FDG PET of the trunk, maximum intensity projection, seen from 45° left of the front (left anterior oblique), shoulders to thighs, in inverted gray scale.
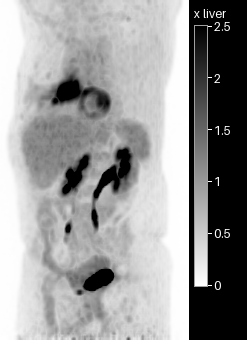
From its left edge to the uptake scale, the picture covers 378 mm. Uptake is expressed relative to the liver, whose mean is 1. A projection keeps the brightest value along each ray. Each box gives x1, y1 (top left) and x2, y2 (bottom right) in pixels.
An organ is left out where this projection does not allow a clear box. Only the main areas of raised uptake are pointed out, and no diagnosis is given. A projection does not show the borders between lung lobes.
Organs that stand out:
Heart: x1=51 y1=79 x2=111 y2=123; peak above 2.5 times the liver's mean, the top of the scale
Liver: x1=17 y1=112 x2=97 y2=190; projected value about 1.1 x the liver's mean
Spleen: x1=109 y1=117 x2=149 y2=165; projected value about 1.1 x the liver's mean
Left kidney: x1=101 y1=144 x2=141 y2=198; peak above 2.5 times the liver's mean, the top of the scale
Right kidney: x1=58 y1=152 x2=95 y2=200; peak above 2.5 times the liver's mean, the top of the scale
Urinary bladder: x1=70 y1=272 x2=110 y2=295; peak above 2.5 times the liver's mean, the top of the scale
An area of increased uptake lies in the chest, right of the midline, covering x1=42 y1=69 x2=84 y2=105; peak above 2.5 times the liver's mean, the top of the scale.
Further increased uptake at x1=91 y1=209 x2=98 y2=228 (peak above 2.5 times the liver's mean, the top of the scale) lies outside the named organs, though on this projection it may overlap them. There is also increased uptake at x1=93 y1=267 x2=114 y2=285 and x1=64 y1=224 x2=71 y2=233 on this projection (highest among them: peak above 2.5 times the liver's mean, the top of the scale).